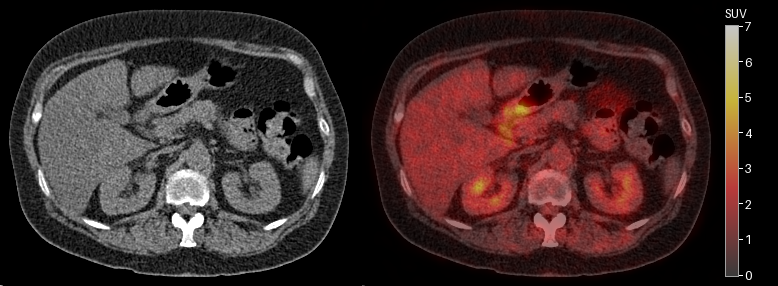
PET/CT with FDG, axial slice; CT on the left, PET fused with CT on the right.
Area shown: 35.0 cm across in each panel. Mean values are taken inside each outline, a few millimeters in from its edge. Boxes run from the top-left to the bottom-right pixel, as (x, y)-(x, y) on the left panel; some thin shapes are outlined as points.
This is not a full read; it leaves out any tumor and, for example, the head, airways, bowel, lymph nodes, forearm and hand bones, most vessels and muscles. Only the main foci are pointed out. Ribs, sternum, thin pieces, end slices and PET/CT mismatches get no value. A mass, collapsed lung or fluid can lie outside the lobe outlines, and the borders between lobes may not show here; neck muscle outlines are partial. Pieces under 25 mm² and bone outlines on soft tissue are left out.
Abdomen.
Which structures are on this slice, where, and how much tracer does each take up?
Gallbladder at (103, 109)-(129, 122). Left kidney (222, 161)-(279, 212): SUVmean 2.3, above the liver. Right kidney (99, 166)-(155, 214): SUVmean 2.6, above the liver. Liver, (37, 59)-(152, 215) and (131, 66)-(175, 95), SUVmean 1.9. The pancreas is at (159, 99)-(216, 129), SUVmean 1.6, below the liver. The spleen is at (302, 159)-(318, 189). Stomach (151, 61)-(236, 111): SUVmean 0.9; within 1 cm of its outline or inside it: peak SUV 4.9 in this picture. Aorta (185, 144)-(209, 168): SUVmean 1.8, similar to the liver. Inferior vena cava at (160, 147)-(173, 152). The portal and splenic vein is at (154, 124)-(173, 137) and (202, 119)-(212, 129). Left deep back muscles (196, 220)-(261, 254): SUVmean 1.4. Right deep back muscles, (111, 221)-(179, 251), SUVmean 1.1. The vertebrae (parts of two levels) are at (174, 170)-(190, 177) and (173, 213)-(178, 222) and (196, 213)-(202, 226) and (176, 218)-(198, 246). Right ribs: (33, 113)-(41, 120) and (39, 170)-(47, 194) and (84, 220)-(108, 228). Left ribs at (320, 118)-(327, 132) and (313, 172)-(324, 195) and (265, 218)-(286, 228).
On PET there is increased uptake at (113, 183)-(119, 189), in or next to the right kidney (peak SUV 4.7 in this picture).